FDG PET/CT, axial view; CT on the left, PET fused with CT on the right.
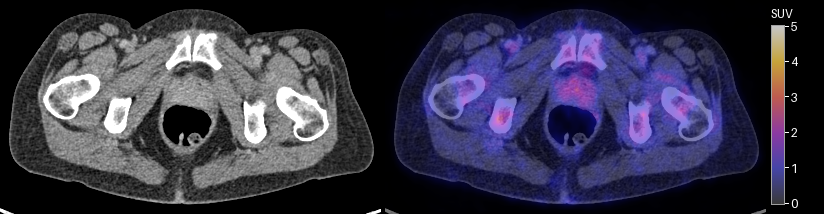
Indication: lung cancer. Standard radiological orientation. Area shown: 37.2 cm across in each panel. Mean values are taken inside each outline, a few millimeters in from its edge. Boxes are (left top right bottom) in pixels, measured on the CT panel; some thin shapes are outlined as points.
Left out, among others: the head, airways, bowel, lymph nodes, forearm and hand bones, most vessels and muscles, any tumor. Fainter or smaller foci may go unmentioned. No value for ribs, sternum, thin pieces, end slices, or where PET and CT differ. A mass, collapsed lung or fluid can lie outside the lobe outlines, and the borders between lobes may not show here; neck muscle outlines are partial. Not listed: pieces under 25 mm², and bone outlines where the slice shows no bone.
Pelvic level.
Left femoral artery: (262 47 269 53). The left femoral vein is at (251 48 259 55). The left gluteus maximus is at (197 142 329 186), mean SUV 0.5. Right gluteus maximus, (43 119 161 181), mean SUV 0.6. Left iliopsoas muscle (270 54 300 83): mean SUV 0.8. The right iliopsoas muscle is at (87 47 115 69), mean SUV 0.8. Left ischium, (244 102 266 143), mean SUV 1.5. Left pubis, (193 34 221 69), mean SUV 1.5. The right ischium is at (105 98 130 132), mean SUV 1.8. Right body of the pubic bone, (167 36 190 69), mean SUV 1.6. The left femur is at (276 86 328 140), mean SUV 1.0. Right femur, (44 74 99 118), mean SUV 0.9.